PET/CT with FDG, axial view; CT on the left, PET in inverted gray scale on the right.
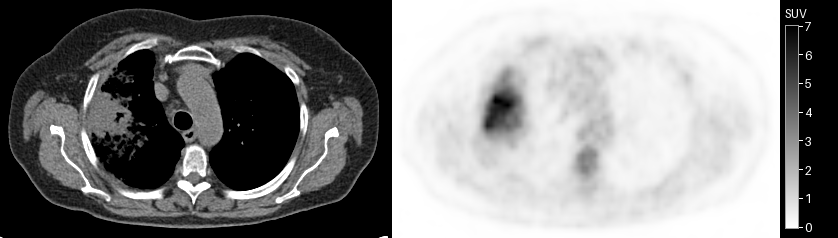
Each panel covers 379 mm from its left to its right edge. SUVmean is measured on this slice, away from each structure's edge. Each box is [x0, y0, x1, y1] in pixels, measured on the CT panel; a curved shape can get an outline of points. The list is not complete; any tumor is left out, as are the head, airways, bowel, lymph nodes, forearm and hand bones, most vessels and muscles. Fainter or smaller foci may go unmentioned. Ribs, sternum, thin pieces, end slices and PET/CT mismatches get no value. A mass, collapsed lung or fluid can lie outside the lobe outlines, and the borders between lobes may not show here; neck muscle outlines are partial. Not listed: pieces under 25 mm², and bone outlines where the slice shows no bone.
The slice passes through the chest.
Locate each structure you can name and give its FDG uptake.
[{"structure": "left lower lobe", "location": "[210, 158, 272, 189]", "uptake": "SUVmean 0.3"}, {"structure": "left upper lobe", "location": "[210, 53, 299, 175]", "uptake": "SUVmean 0.4"}, {"structure": "right upper lobe", "location": "[112, 50, 183, 188]", "uptake": "SUVmean 0.6"}, {"structure": "aorta", "location": "[178, 72, 222, 146]", "uptake": "SUVmean 1.5"}, {"structure": "left deep back muscles", "location": "[198, 190, 228, 211]", "uptake": "SUVmean 0.8"}, {"structure": "right deep back muscles", "location": "[159, 190, 189, 209]", "uptake": "SUVmean 0.9"}, {"structure": "left scapula", "location": "outline 332,128 336,128 338,134 327,140 327,150 323,158 300,180 297,185 299,192 276,201 278,197 288,193 302,174 320,158 325,149 325,134"}, {"structure": "right scapula", "location": "outline 53,125 63,130 63,148 67,157 80,169 93,188 106,193 109,198 101,193 82,189 85,182 81,174 64,157 61,151 61,137 51,132 50,128"}, {"structure": "sternum", "location": "[168, 47, 219, 65]"}, {"structure": "vertebra", "location": "[183, 147, 206, 175] and [178, 181, 209, 202]", "uptake": "SUVmean 3.0"}, {"structure": "right ribs", "location": "[126, 42, 148, 55] and [84, 75, 97, 109] and [82, 133, 95, 166] and [123, 191, 160, 197]"}, {"structure": "left ribs", "location": "[242, 47, 260, 55] and [286, 69, 299, 83] and [301, 106, 306, 134] and outline 292,161 286,177 271,191 255,197 229,195 230,192 246,192 265,186"}]
Focal uptake in the chest, right of the midline, at [91, 78, 128, 133]: peak above SUV 7, the top of the scale.